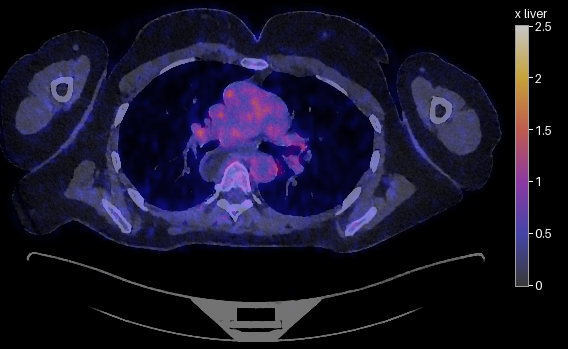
[18F]FDG PET/CT, axial slice; PET fused with CT.
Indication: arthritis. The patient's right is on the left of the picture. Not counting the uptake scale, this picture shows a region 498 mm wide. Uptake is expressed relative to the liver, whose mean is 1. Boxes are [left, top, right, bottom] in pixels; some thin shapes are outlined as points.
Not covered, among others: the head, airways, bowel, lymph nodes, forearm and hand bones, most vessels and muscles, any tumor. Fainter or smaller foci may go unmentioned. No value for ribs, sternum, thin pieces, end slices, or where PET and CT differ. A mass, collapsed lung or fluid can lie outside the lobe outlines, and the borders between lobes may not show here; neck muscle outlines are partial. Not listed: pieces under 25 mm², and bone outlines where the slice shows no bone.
Chest.
The left lower lobe is at [259, 164, 354, 216], mean uptake 0.2 times the liver's. Right lower lobe [123, 144, 212, 211]: mean uptake 0.2 times the liver's. Left upper lobe [262, 72, 374, 185]: mean uptake 0.2 times the liver's. The right upper lobe is at [118, 61, 254, 166], mean uptake 0.1 times the liver's. The aorta is at [224, 81, 257, 111] and [250, 155, 277, 182], mean uptake 0.8 times the liver's. Pulmonary artery, [201, 93, 287, 141], mean uptake 0.8 times the liver's. Left deep back muscles [240, 209, 274, 231]: mean uptake 0.3 times the liver's. Right deep back muscles [197, 207, 230, 228]: mean uptake 0.4 times the liver's. Left humerus [430, 97, 452, 123]: mean uptake 0.1 times the liver's. Right humerus [50, 75, 72, 102]: mean uptake 0.2 times the liver's. The left scapula is at [347, 207, 375, 234]. Right scapula: [103, 200, 129, 232]. Sternum: [241, 58, 267, 69]. Vertebra [219, 163, 251, 193] and [216, 201, 252, 222]: mean uptake 0.7 times the liver's. Right ribs at [160, 58, 194, 74] and [115, 102, 128, 126] and [112, 152, 120, 171] and [204, 186, 219, 204] and [127, 188, 147, 209]. Left ribs at [315, 75, 347, 94] and [369, 115, 380, 131] and [371, 150, 379, 171] and [337, 187, 360, 214] and [252, 193, 261, 204].